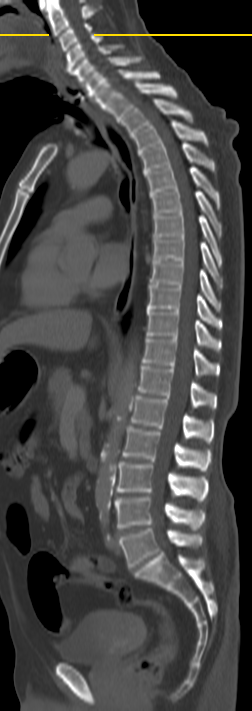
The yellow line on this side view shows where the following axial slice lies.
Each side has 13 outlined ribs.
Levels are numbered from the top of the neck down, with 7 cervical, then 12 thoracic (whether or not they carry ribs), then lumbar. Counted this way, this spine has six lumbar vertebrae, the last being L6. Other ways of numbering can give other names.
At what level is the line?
The slice is at C3.
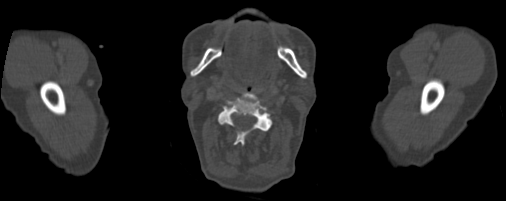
Axial CT, bone window.
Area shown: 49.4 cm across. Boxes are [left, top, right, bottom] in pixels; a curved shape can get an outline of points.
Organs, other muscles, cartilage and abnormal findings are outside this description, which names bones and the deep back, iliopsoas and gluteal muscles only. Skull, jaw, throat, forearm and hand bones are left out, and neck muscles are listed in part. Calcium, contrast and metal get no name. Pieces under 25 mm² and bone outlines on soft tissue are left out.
Part of C2: [244, 93, 255, 98]. The C3 vertebra is at [218, 99, 271, 130]. The part of C4 is at [233, 131, 248, 144]. Left humerus: [420, 78, 444, 115]. The right humerus is at [40, 80, 66, 116].